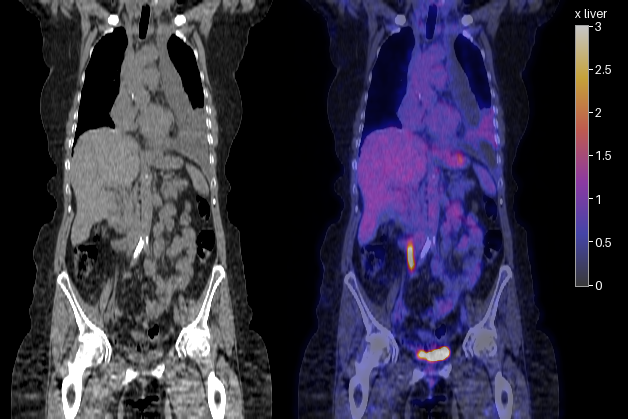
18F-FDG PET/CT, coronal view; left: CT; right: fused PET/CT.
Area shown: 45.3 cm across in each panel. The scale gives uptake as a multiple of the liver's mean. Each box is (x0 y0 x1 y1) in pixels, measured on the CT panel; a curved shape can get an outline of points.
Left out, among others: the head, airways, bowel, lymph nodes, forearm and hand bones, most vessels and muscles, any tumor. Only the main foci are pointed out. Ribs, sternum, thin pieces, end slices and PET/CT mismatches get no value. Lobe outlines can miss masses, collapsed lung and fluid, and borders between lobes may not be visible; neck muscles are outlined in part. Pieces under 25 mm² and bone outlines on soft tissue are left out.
The plane lies in the middle of the trunk.
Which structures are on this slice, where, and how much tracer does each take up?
| Structure | Location | Uptake |
|---|---|---|
| bladder | (127 350 161 362) | peak above the display maximum of 3 x liver |
| liver | (71 128 139 246) | here 1.0 times the whole liver's mean |
| lower lobe of the right lung | outline 101,116 109,116 114,127 110,127 109,124 86,127 75,137 76,128 80,122 90,122 91,119 100,119 | - |
| middle lobe of the right lung | (78 84 118 124) | about 0.2 x liver |
| upper lobe of the left lung | (167 34 202 108) | about 0.3 x liver |
| upper lobe of the right lung | (83 28 127 87) | about 0.2 x liver |
| pancreas | (162 178 188 199) and (119 197 131 230) | about 0.6 x liver |
| spleen | (186 163 208 193) | about 0.8 x liver |
| stomach with its contents | (148 153 182 168) | about 1.1 x liver |
| left lobe of the thyroid | (154 6 155 12) | - |
| right lobe of the thyroid | (135 6 139 18) | - |
| heart muscle | outline 159,106 165,106 166,109 169,109 172,116 171,127 165,137 146,137 146,134 142,133 141,122 151,134 159,134 167,124 167,116 | - |
| left atrium | (141 106 155 121) | - |
| right atrium | (110 88 135 130) | about 0.8 x liver |
| left ventricle | (143 109 166 133) and (143 106 147 112) | about 0.8 x liver |
| aorta | (140 172 152 240) and (133 47 157 71) and (129 78 148 102) | about 0.8 x liver |
| left common iliac artery | (144 244 149 255) | - |
| left external iliac artery | (175 306 177 312) | - |
| right iliac artery | outline 138,244 142,244 142,246 139,255 137,256 136,262 130,268 132,256 134,255 and (107 297 112 309) | - |
| left external iliac vein | (173 313 179 324) | - |
| right external iliac vein | (105 313 112 324) | - |
| IVC | (131 213 139 243) and (129 138 135 143) | - |
| pulmonary artery | (140 69 158 87) | about 0.8 x liver |
| left gluteus medius | (218 281 232 343) | about 0.2 x liver |
| right gluteus medius | (50 288 66 352) | about 0.3 x liver |
| left gluteus minimus | (210 294 221 343) | - |
| right gluteus minimus | (65 300 76 346) | - |
| left iliopsoas muscle | outline 208,278 210,278 210,284 201,309 195,316 194,321 191,324 181,324 178,309 179,297 182,297 184,303 191,303 192,300 196,300 203,293 and (203 366 210 377) | about 0.2 x liver |
| right iliopsoas muscle | outline 107,285 109,293 102,313 102,324 101,327 94,327 83,310 80,309 75,294 79,294 81,299 85,303 89,303 90,306 96,306 | about 0.3 x liver |
| left iliac bone and acetabulum | outline 214,266 221,266 224,277 218,281 210,300 210,309 206,319 207,337 197,334 188,344 185,355 178,355 176,341 183,328 191,325 199,315 211,284 | about 0.3 x liver |
| left pubis | (151 366 164 377) | - |
| right iliac bone and acetabulum | outline 61,272 66,272 68,284 77,300 79,309 87,321 99,328 100,331 103,331 111,350 109,362 105,362 104,353 98,346 79,340 80,331 74,310 67,294 58,284 57,278 | about 0.4 x liver |
| right pubis | (123 369 137 384) | - |
| left clavicle | (176 16 185 24) | - |
| right clavicle | (108 16 117 24) | - |
| left femur | (208 372 225 418) and (186 335 209 359) | about 0.2 x liver |
| right femur | (62 341 102 418) | about 0.3 x liver |
| right ribs | (105 28 112 33) and (90 47 92 55) and (82 75 84 80) and (78 94 80 102) and (74 113 77 118) and (72 125 75 133) and (69 138 72 146) and (65 159 68 171) and (66 184 69 193) and (69 206 70 212) | - |
| left ribs | (176 31 184 40) and (195 50 196 58) and (200 72 202 80) and (203 91 207 96) and (206 106 210 115) and (206 119 210 127) and (208 134 212 143) and (210 156 213 162) and (211 178 215 187) | - |
Further areas of uptake in the abdomen or pelvis: (120 244 127 268); peak above the display maximum of 3 x liver.